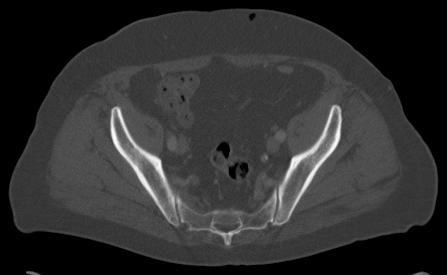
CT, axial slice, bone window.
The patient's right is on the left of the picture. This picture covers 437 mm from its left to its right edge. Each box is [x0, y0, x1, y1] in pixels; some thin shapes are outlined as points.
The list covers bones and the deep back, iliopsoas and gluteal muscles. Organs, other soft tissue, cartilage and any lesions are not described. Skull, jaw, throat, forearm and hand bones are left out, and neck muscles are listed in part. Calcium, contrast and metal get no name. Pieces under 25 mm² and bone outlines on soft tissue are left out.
Pelvis.
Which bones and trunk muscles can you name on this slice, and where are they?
[{"structure": "left ilium", "location": "outline 334,104 340,107 341,113 337,146 313,175 289,218 276,225 277,187 290,166 291,158 319,137"}, {"structure": "right ilium", "location": "outline 116,105 130,135 144,149 160,158 164,175 176,195 176,220 173,223 162,214 130,164 114,146 110,119 111,109"}, {"structure": "sacrum", "location": "outline 274,190 276,203 272,223 268,221 261,229 242,229 232,235 229,245 225,245 220,234 207,229 190,231 177,211 177,198 180,198 187,207 201,215 214,210 236,210 252,215 267,203"}, {"structure": "left deep back muscles", "location": "[237, 233, 258, 243]"}, {"structure": "right deep back muscles", "location": "[196, 233, 220, 243]"}, {"structure": "left gluteus maximus", "location": "outline 376,189 387,190 387,197 375,208 295,237 281,237 290,224 308,213"}, {"structure": "right gluteus maximus", "location": "outline 54,182 95,190 129,202 166,221 180,238 168,240 70,208 54,195"}, {"structure": "left gluteus medius", "location": "[310, 110, 393, 203]"}, {"structure": "right gluteus medius", "location": "[53, 112, 146, 198]"}, {"structure": "left gluteus minimus", "location": "outline 350,105 360,105 366,110 357,140 337,164 325,171 322,165 344,135 344,112"}, {"structure": "right gluteus minimus", "location": "outline 94,105 103,110 107,135 132,169 133,180 120,174 97,148 91,123"}, {"structure": "left iliopsoas", "location": "[287, 87, 340, 151]"}, {"structure": "right iliopsoas", "location": "[108, 92, 163, 151]"}]